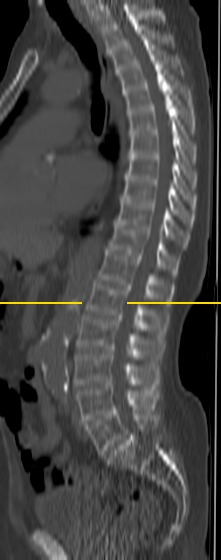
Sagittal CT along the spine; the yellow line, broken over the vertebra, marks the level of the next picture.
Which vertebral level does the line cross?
The line runs through the body of L1.
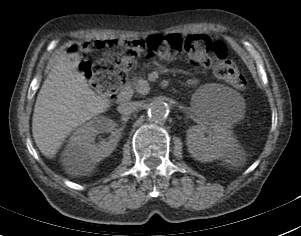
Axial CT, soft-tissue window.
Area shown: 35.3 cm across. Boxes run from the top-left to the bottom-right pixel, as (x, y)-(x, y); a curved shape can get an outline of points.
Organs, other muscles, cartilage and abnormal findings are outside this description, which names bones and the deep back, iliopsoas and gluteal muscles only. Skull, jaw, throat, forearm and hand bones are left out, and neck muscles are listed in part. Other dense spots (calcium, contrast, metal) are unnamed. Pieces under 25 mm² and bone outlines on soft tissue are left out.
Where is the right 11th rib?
At (65, 181)-(81, 189).
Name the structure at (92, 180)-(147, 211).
Right deep back muscles.
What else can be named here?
Right 10th rib: (27, 140)-(36, 158)
Left 10th rib: (272, 111)-(276, 127)
Left 11th rib: (246, 161)-(258, 172)
Left psoas: (174, 139)-(179, 156)
Right psoas: (123, 145)-(130, 163)
Part of T12: (151, 189)-(157, 196)
Left deep back muscles: (161, 175)-(219, 207)
Right 9th rib: (29, 80)-(35, 96)
L1 vertebra: (123, 125)-(184, 180)